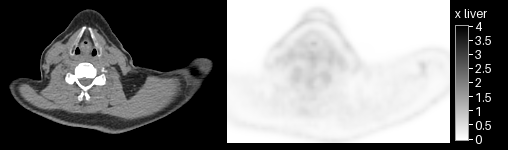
[18F]FDG PET/CT, axial view; left: CT; right: PET, darker meaning more uptake.
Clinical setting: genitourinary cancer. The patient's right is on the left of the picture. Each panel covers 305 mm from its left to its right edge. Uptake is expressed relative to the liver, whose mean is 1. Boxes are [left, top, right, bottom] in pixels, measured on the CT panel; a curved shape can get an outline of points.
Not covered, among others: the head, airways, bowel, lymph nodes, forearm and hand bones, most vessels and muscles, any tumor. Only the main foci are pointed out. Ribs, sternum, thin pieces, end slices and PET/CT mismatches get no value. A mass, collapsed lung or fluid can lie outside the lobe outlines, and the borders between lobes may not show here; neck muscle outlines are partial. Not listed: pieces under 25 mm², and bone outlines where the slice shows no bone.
The slice passes through the middle of the neck.
Left deep back muscles (part): [93, 93, 101, 104]. Cervical vertebrae (parts of two levels) [77, 63, 95, 76] and outline 76,67 83,75 76,76 76,80 84,87 92,84 95,78 102,74 105,76 105,81 97,81 85,91 75,81 68,83 65,79 66,74 70,73 74,75 and [87, 70, 95, 77] and [96, 82, 104, 84] and [78, 93, 83, 99] and [85, 93, 89, 99]: mean uptake 0.7 times the liver's.